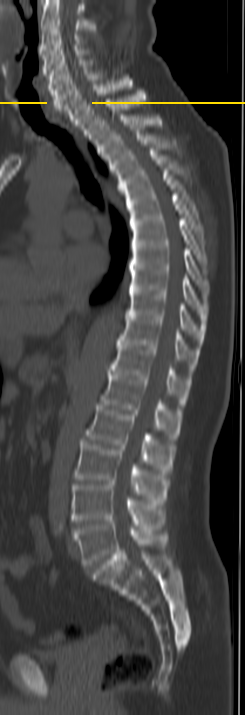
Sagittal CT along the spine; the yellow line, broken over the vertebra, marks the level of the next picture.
The slice is at C7.
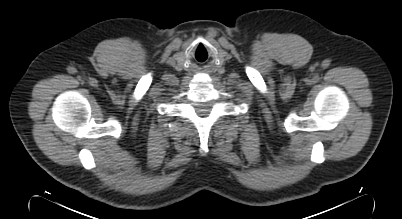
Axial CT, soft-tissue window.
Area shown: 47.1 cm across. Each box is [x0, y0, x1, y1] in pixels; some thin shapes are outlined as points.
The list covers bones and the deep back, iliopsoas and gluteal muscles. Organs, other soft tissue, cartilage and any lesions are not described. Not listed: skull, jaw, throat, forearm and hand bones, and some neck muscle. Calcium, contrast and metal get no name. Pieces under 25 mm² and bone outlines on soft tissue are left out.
Structures:
Part of C6: [194, 74, 209, 81]
C7 vertebra: [175, 83, 230, 101]
Part of T1: outline 224,103 235,105 237,114 223,114 216,118 207,133 206,151 200,149 200,134 193,121 185,116 168,114 171,105 185,104 199,118 204,119 209,116 214,106
Left 1st rib: [239, 104, 247, 112]
Right 1st rib: [157, 104, 168, 113]
Left clavicle: [247, 68, 266, 91]
Right clavicle: [134, 75, 150, 99]
Left humerus: [313, 86, 348, 128]
Right humerus: [52, 91, 92, 134]
Left scapula: [284, 111, 328, 131] and [311, 141, 324, 162]
Right scapula: [75, 118, 120, 138] and [79, 149, 94, 168]
Left deep back muscles (part): [210, 119, 235, 154]
Right deep back muscles (part): [171, 120, 197, 154]